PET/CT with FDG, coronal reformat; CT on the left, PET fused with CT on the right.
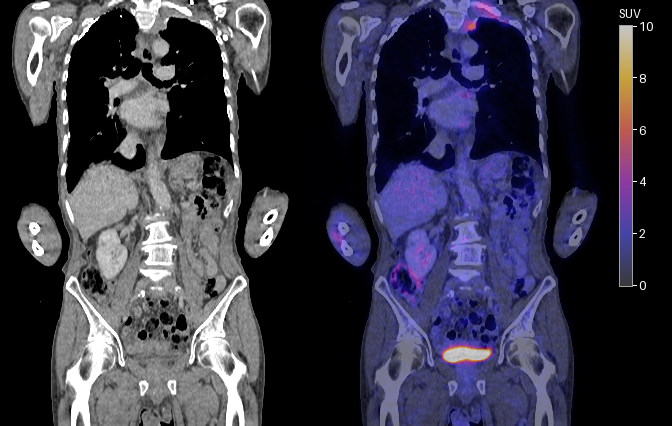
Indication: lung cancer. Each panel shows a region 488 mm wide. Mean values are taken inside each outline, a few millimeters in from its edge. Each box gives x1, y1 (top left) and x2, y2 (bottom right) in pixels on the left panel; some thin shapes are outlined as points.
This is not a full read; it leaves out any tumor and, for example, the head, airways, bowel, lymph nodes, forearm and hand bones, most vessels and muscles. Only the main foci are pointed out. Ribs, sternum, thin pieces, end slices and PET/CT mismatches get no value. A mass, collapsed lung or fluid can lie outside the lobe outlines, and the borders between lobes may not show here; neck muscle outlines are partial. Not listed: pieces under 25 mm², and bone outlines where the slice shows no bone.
The plane lies in the middle of the trunk.
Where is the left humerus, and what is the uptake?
At x1=235 y1=4 x2=264 y2=50; SUVmean 0.4.
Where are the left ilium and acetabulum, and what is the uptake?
Outline 237,276 242,276 245,284 241,290 234,293 228,302 222,319 224,332 222,339 210,339 204,342 202,346 197,346 194,349 193,359 190,363 188,360 190,359 192,338 197,328 203,324 226,296; SUVmean 1.2.
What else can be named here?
Left ribs: x1=167 y1=2 x2=191 y2=16 and x1=200 y1=21 x2=211 y2=27 and x1=216 y1=36 x2=222 y2=44 and x1=221 y1=53 x2=226 y2=63 and x1=223 y1=69 x2=227 y2=78 and x1=224 y1=86 x2=229 y2=97 and x1=227 y1=105 x2=231 y2=119 and x1=230 y1=135 x2=233 y2=149 and x1=234 y1=165 x2=238 y2=175 and x1=224 y1=201 x2=231 y2=215
Aorta: x1=147 y1=148 x2=170 y2=211 and x1=153 y1=41 x2=168 y2=55; SUVmean 1.7
Right middle lobe: x1=66 y1=90 x2=108 y2=112; SUVmean 0.3
Right inferior pubic (ischiopubic) ramus: x1=139 y1=381 x2=147 y2=395
Pancreas: x1=190 y1=184 x2=199 y2=190
Right gluteus minimus: x1=74 y1=298 x2=87 y2=352; SUVmean 0.9
Right ilium and acetabulum: outline 70,276 76,278 81,294 106,324 114,330 120,343 123,365 120,365 118,355 114,350 110,350 104,344 91,344 88,341 91,326 88,317 81,302 65,288 66,281 70,279; SUVmean 1.1
Left iliac vein: x1=159 y1=278 x2=180 y2=296 and x1=185 y1=310 x2=191 y2=324; SUVmean 1.3
Vertebrae (parts of five levels): x1=132 y1=0 x2=159 y2=14 and x1=136 y1=13 x2=154 y2=27 and x1=143 y1=221 x2=170 y2=243 and x1=143 y1=244 x2=175 y2=264 and x1=140 y1=270 x2=169 y2=279; SUVmean 1.8
Left gluteus medius: x1=237 y1=293 x2=255 y2=352; SUVmean 0.7
Left lower lobe: x1=161 y1=99 x2=231 y2=164; SUVmean 0.4
Right iliac artery: x1=129 y1=291 x2=144 y2=303
Right gluteus medius: x1=56 y1=295 x2=74 y2=365; SUVmean 0.7
Left scapula: x1=213 y1=4 x2=225 y2=18; SUVmean 1.2
Right lower lobe: x1=65 y1=99 x2=144 y2=190; SUVmean 0.4
Left iliac artery: x1=176 y1=285 x2=184 y2=297
Liver: x1=70 y1=165 x2=128 y2=239; SUVmean 2.1
Right upper lobe: x1=66 y1=9 x2=136 y2=93; SUVmean 0.4
Right humerus: x1=27 y1=15 x2=50 y2=85; SUVmean 0.6
Portal and splenic vein: x1=185 y1=180 x2=194 y2=187
Left gluteus minimus: x1=225 y1=298 x2=241 y2=352; SUVmean 0.8
Left pubic bone: x1=167 y1=379 x2=175 y2=393; SUVmean 1.3
Left atrium: x1=122 y1=96 x2=154 y2=127; SUVmean 1.6
Right iliopsoas: outline 134,248 139,251 139,260 130,297 126,305 123,306 117,326 110,327 85,295 93,298 98,304 109,306 112,301 112,295 115,292 117,280 and x1=92 y1=388 x2=95 y2=393; SUVmean 0.9
Inferior vena cava: x1=119 y1=135 x2=136 y2=159 and x1=126 y1=180 x2=138 y2=209; SUVmean 1.7
Left iliopsoas: outline 182,255 201,287 203,304 212,298 219,297 227,289 225,296 208,313 203,322 197,326 192,322 192,315 185,301 181,277 and x1=221 y1=385 x2=225 y2=389; SUVmean 0.9
Pulmonary artery: x1=110 y1=81 x2=135 y2=97 and x1=157 y1=68 x2=173 y2=80; SUVmean 1.5
Right kidney: x1=96 y1=229 x2=126 y2=279; SUVmean 2.5
Left clavicle: x1=209 y1=0 x2=226 y2=5
Right atrium: x1=127 y1=131 x2=134 y2=138
Left adrenal gland: x1=170 y1=180 x2=184 y2=194
Left femur: x1=198 y1=338 x2=245 y2=425; SUVmean 0.6
Stomach: x1=169 y1=154 x2=198 y2=179; SUVmean 2.0
Right femur: x1=66 y1=342 x2=114 y2=425; SUVmean 0.5
Right scapula: x1=50 y1=15 x2=70 y2=40 and x1=32 y1=2 x2=48 y2=10; SUVmean 1.1
Right ribs: x1=108 y1=0 x2=121 y2=5 and x1=131 y1=9 x2=134 y2=14 and x1=82 y1=19 x2=95 y2=25 and x1=70 y1=36 x2=77 y2=44 and x1=65 y1=54 x2=69 y2=63 and x1=63 y1=71 x2=67 y2=80 and x1=62 y1=90 x2=64 y2=98 and x1=63 y1=111 x2=67 y2=123 and x1=63 y1=135 x2=67 y2=151 and x1=61 y1=163 x2=64 y2=174 and x1=65 y1=201 x2=73 y2=222
Left upper lobe: x1=159 y1=21 x2=225 y2=110; SUVmean 0.5
Urinary bladder: x1=135 y1=351 x2=182 y2=363; peak above SUV 10, the top of the scale
Right iliac vein: x1=134 y1=278 x2=147 y2=294 and x1=122 y1=306 x2=128 y2=320; SUVmean 1.5
Increased uptake in or close to the right kidney lies at x1=100 y1=268 x2=103 y2=275; peak SUV 4.2 in this picture.
There is a focus of increased uptake in the chest, left of the midline, next to the left upper lobe and the spine (peak SUV 6.4 in this picture), at x1=153 y1=19 x2=167 y2=31. An area of increased uptake lies in the lower neck or upper chest, left of the midline, next to the left upper lobe and a left rib, covering x1=163 y1=2 x2=198 y2=23; peak SUV 4.7 in this picture.